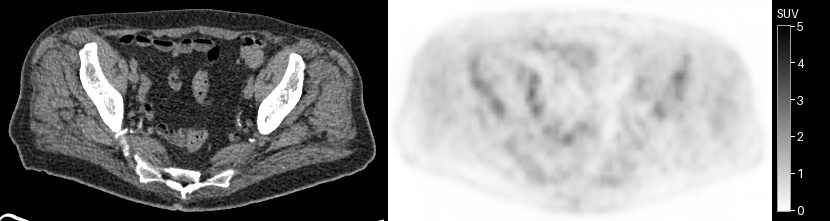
PET/CT with FDG, transverse slice; CT on the left, PET in inverted gray scale on the right.
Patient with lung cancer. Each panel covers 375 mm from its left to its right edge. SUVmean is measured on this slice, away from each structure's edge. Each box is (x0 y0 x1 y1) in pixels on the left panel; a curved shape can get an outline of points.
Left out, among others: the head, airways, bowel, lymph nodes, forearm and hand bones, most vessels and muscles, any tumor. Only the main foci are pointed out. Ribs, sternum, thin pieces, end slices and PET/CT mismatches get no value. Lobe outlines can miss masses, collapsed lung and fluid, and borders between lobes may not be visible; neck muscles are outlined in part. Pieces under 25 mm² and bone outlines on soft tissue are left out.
The slice passes through the pelvis.
Left iliac artery: (248 74 253 82). Right iliac artery at (130 59 137 69). The left iliac vein is at (244 83 253 98). Right iliac vein: (128 70 138 82). Left gluteus maximus, (231 147 344 187), SUVmean about 0.6. The right gluteus maximus is at outline 34,120 112,154 132,168 138,183 128,183 96,164 39,146 31,132, SUVmean about 0.6. Left gluteus medius, (274 70 350 146), SUVmean about 0.9. Right gluteus medius, (34 56 104 139), SUVmean about 1.0. The left gluteus minimus is at outline 315,62 326,67 317,96 295,121 287,122 288,114 304,95 308,68, SUVmean about 0.8. The right gluteus minimus is at outline 64,50 75,54 76,73 92,100 95,115 82,109 68,87 61,58, SUVmean about 0.8. Left iliopsoas, outline 301,40 310,43 312,49 307,53 291,53 277,84 266,95 256,95 253,85 259,71 282,48, SUVmean about 0.9. Right iliopsoas, outline 77,33 95,34 109,43 124,60 127,78 121,89 111,86 108,81 94,43 74,41 73,36, SUVmean about 0.9. Left ilium, (258 54 304 133), SUVmean about 1.6. Right ilium (79 43 126 136): SUVmean about 1.6. The sacrum is at outline 136,156 158,171 164,180 170,176 165,168 197,171 201,182 228,170 233,172 227,186 205,184 182,196 180,190 160,179 142,181 136,172, SUVmean about 1.1.